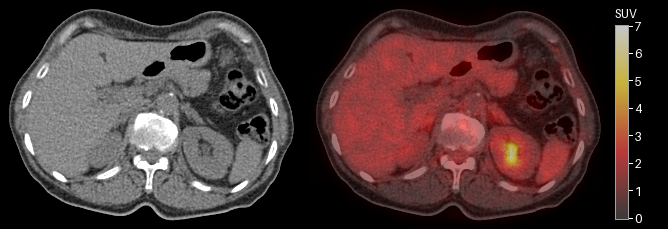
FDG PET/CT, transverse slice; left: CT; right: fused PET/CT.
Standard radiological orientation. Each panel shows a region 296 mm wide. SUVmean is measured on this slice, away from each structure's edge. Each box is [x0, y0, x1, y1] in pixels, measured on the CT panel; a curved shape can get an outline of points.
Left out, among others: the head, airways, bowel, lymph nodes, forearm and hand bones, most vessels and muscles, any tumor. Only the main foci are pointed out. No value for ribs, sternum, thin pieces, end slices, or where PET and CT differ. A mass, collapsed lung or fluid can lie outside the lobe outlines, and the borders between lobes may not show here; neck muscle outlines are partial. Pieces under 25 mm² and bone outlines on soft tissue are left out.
Abdominal level.
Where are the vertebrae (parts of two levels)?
At [133, 114, 177, 141] and [134, 156, 140, 163] and [161, 158, 167, 164] and [138, 161, 166, 187].
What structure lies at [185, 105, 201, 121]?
Left adrenal gland.
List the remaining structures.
Aorta: [156, 93, 178, 113]; SUVmean 1.4, below the liver
Right ribs: [37, 64, 47, 77] and [24, 91, 30, 106] and [25, 133, 33, 153] and [98, 168, 119, 178] and [53, 171, 64, 181]
Liver: [28, 33, 175, 175]; SUVmean 1.9
Inferior vena cava: [121, 98, 143, 113]
Stomach: [148, 39, 210, 72] and [222, 51, 230, 61]; SUVmean 1.0, below the liver
Left deep back muscles: [156, 173, 217, 206]; SUVmean 0.8
Right deep back muscles: [77, 170, 143, 200]; SUVmean 0.7
Right adrenal gland: [114, 114, 127, 126]
Right kidney: [90, 133, 120, 164]; SUVmean 1.9, similar to the liver
Spleen: [230, 141, 261, 183]; SUVmean 2.1, similar to the liver
Portal and splenic vein: [113, 88, 137, 98]
Pancreas: [164, 70, 207, 95]; SUVmean 2.0, similar to the liver
Left ribs: [256, 70, 266, 84] and [270, 99, 277, 113] and [267, 141, 277, 161] and [233, 181, 247, 190] and [193, 182, 210, 189]
Left kidney: [184, 127, 232, 178]; SUVmean 2.3, above the liver
On PET there is increased uptake at [199, 143, 210, 163], in or next to the left kidney (peak SUV 6.5 in this picture).